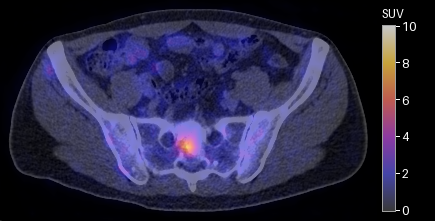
[18F]FDG PET/CT, transverse slice; fused image.
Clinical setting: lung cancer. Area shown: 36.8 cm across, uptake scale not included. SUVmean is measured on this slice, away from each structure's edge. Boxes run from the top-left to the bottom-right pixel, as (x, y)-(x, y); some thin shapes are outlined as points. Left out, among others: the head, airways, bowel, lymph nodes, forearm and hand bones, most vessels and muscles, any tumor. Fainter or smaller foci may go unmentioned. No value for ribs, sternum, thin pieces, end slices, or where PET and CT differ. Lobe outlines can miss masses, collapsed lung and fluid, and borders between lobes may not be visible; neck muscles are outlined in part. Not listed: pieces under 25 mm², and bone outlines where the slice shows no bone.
The slice passes through the pelvis.
On this slice:
Left iliac artery: (232, 71)-(240, 78)
Right iliac artery: (140, 74)-(148, 81)
Left iliac vein: (226, 91)-(239, 108)
Right iliac vein: (143, 82)-(153, 96)
Left paraspinal muscles: (200, 179)-(230, 195); mean SUV 0.9
Right paraspinal muscles: (152, 176)-(186, 195); mean SUV 0.8
Left gluteus maximus: (254, 150)-(322, 189); mean SUV 0.7
Right gluteus maximus: outline (55, 145) (69, 146) (86, 156) (102, 160) (126, 180) (128, 187) (120, 189) (107, 184) (63, 161) (52, 152); mean SUV 0.6
Left gluteus medius: (272, 69)-(345, 158); mean SUV 0.6
Right gluteus medius: (32, 82)-(109, 158); mean SUV 0.6
Left gluteus minimus: (297, 80)-(322, 110)
Right gluteus minimus: outline (47, 65) (54, 78) (76, 100) (86, 115) (57, 95) (47, 79)
Left iliopsoas muscle: (235, 51)-(310, 108); mean SUV 0.8
Right iliopsoas muscle: (75, 68)-(142, 112); mean SUV 0.9
Left iliac bone: outline (316, 38) (329, 45) (317, 84) (309, 97) (281, 122) (260, 172) (252, 180) (242, 183) (238, 180) (238, 173) (244, 161) (251, 119) (259, 111) (280, 107) (299, 89) (307, 75); mean SUV 1.4
Right iliac bone: outline (56, 41) (62, 44) (66, 63) (86, 95) (107, 113) (125, 115) (129, 119) (143, 164) (144, 183) (135, 183) (119, 169) (99, 122) (59, 81) (47, 54) (47, 47); mean SUV 1.5
Sacrum: (132, 118)-(250, 190); mean SUV 1.7 outside the focus
There is a focus of increased uptake in the sacrum (SUV up to 7.7 here), at (176, 136)-(196, 155).